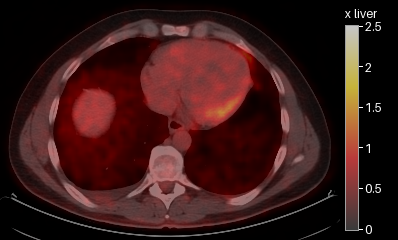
PET/CT with FDG, transverse slice; fused image.
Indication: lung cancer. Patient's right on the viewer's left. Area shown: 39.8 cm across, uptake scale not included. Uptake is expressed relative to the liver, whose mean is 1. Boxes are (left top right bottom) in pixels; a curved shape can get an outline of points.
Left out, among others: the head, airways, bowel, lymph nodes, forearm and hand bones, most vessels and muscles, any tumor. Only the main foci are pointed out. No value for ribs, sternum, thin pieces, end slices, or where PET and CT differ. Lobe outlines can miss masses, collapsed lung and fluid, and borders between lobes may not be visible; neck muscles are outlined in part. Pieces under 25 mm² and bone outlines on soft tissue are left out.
Lower chest and upper abdomen.
The liver is at (79 93 109 128). Lower lobe of the left lung, (184 98 281 194), about 0.3 x liver. Lower lobe of the right lung, (54 90 168 197), about 0.4 x liver. Middle lobe of the right lung, (64 38 155 97), about 0.3 x liver. Upper lobe of the left lung (244 57 277 101): about 0.3 x liver. Heart muscle outline 228,50 238,53 246,61 249,71 248,89 231,115 217,123 206,125 197,117 211,117 222,112 238,94 243,79 241,64 232,56 216,62 190,89 186,102 182,97 182,86 210,57: about 0.6 x liver. The left atrium is at (187 108 193 114). Right atrium, (141 67 178 108), about 0.6 x liver. Left ventricle (187 57 242 117): about 0.7 x liver. Right ventricle (155 40 228 87): about 0.6 x liver. The aorta is at (173 131 191 149), about 0.5 x liver. IVC at (148 98 172 115). Left paraspinal muscles (171 196 215 218): about 0.2 x liver. The right paraspinal muscles are at (119 198 163 219), about 0.2 x liver. Left scapula at (295 156 302 162). The sternum is at (162 25 187 34). Vertebrae (parts of two levels): (150 147 178 165) and (151 161 181 181) and (150 184 159 191) and (174 185 182 190) and (150 190 183 207). Right ribs: (103 39 109 45) and (63 61 78 79) and (50 98 58 122) and (49 142 58 168) and (128 175 151 196) and (66 185 95 207). Left ribs: (238 41 249 51) and (271 71 283 93) and (281 109 288 131) and (274 147 285 172) and (180 176 197 188) and (228 189 258 204).